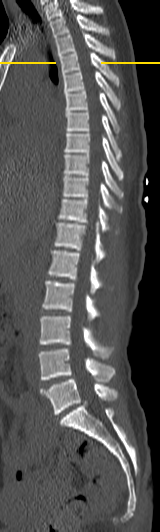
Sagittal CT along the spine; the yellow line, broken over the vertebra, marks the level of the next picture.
The line crosses the T4 vertebral body.
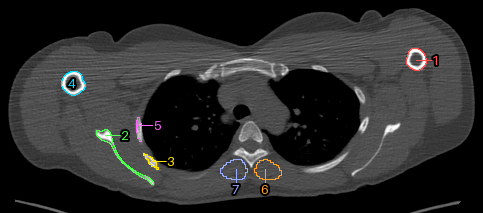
Transverse CT slice, bone window.
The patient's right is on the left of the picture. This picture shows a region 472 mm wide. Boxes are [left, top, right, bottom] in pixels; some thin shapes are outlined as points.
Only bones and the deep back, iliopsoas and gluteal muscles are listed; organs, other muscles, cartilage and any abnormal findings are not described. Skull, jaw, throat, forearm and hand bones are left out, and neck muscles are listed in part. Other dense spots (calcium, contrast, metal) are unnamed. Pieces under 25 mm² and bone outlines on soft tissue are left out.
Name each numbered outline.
1: left humerus
2: right scapula
3: right 4th rib
4: right humerus
5: right 3rd rib
6: left deep back muscles
7: right deep back muscles
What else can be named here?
T4 vertebra: [239, 120, 262, 142] and [234, 148, 267, 167]
Left 1st rib: [283, 65, 289, 73]
Left 2nd rib: [313, 65, 326, 70]
Left 3rd rib: [354, 87, 364, 102]
Left 4th rib: [359, 117, 367, 132]
Left 5th rib: [303, 153, 347, 172]
Right 1st rib: [199, 71, 207, 79]
Right 2nd rib: [165, 70, 179, 78]
Sternum: [219, 57, 276, 76]
Left scapula: outline 396,122 399,122 398,128 384,139 380,149 370,162 353,175 352,172 361,167 374,154 379,146 385,127 389,123